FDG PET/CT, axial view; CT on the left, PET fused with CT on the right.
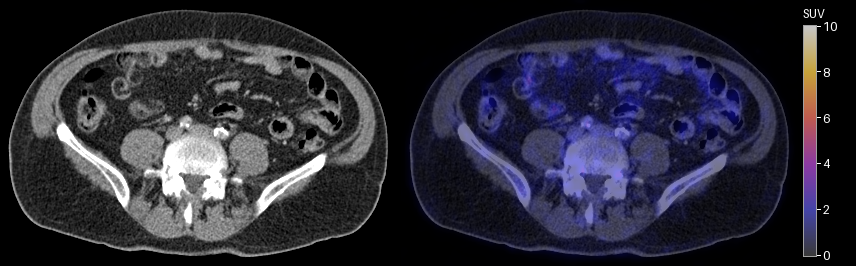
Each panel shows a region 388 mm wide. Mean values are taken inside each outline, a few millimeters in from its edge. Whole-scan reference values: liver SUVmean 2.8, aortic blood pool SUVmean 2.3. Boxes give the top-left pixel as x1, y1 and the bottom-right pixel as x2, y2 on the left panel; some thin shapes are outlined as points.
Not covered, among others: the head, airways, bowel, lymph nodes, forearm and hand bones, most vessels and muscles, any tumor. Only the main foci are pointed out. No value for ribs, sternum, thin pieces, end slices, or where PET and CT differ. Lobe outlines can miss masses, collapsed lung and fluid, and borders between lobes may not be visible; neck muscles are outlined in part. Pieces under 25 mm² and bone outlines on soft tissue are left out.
Lower abdomen, at the iliac crests.
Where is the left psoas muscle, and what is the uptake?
At x1=231 y1=134 x2=265 y2=173; mean SUV 0.7.
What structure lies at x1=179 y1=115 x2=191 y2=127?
Right common iliac artery.
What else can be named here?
Left common iliac vein: x1=189 y1=125 x2=213 y2=136
Left iliac bone: outline 320,154 325,154 321,168 289,184 257,215 255,205 266,186; mean SUV 1.2
Right common iliac vein: x1=165 y1=126 x2=181 y2=139
Right iliac bone: outline 62,122 86,151 124,177 128,188 125,208 100,169 58,138 55,128; mean SUV 1.5
Vertebrae (parts of two levels): x1=145 y1=139 x2=227 y2=198 and x1=231 y1=177 x2=241 y2=184 and x1=169 y1=183 x2=181 y2=196 and x1=203 y1=188 x2=218 y2=198 and x1=185 y1=205 x2=190 y2=222; mean SUV 1.6
Left gluteus medius: x1=289 y1=188 x2=304 y2=196
Right gluteus medius: outline 63,146 81,155 101,172 110,183 111,193 103,193 83,178 66,161; mean SUV 0.5
Right paraspinal muscles: x1=134 y1=191 x2=182 y2=235; mean SUV 0.8
Left paraspinal muscles: x1=197 y1=202 x2=248 y2=238; mean SUV 0.6
Left common iliac artery: x1=214 y1=128 x2=230 y2=139
Right psoas muscle: x1=122 y1=129 x2=162 y2=165; mean SUV 0.7